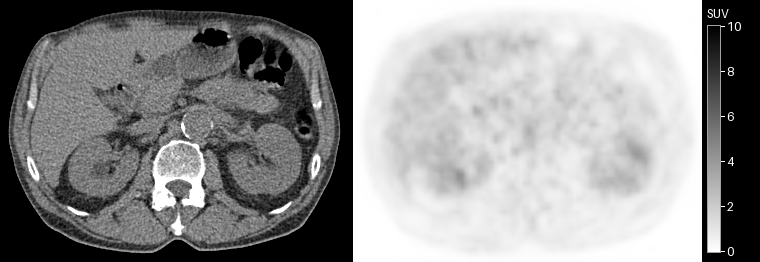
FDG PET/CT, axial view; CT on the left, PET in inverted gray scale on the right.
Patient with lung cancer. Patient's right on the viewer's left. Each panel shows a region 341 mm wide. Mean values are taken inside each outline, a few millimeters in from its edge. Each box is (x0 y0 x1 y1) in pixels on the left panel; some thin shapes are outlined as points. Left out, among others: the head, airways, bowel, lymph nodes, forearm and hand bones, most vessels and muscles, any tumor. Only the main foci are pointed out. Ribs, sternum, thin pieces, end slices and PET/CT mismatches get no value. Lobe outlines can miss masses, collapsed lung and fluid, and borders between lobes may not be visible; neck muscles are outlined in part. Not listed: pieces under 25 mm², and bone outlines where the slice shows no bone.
The slice passes through the abdomen.
Structures:
- Left kidney: (228 123 301 193); SUVmean 2.5
- Right kidney: (68 137 138 196); SUVmean 2.5
- Liver: (31 21 195 186); SUVmean 2.0
- Pancreas: (139 77 179 114); SUVmean 1.8
- Stomach: (137 29 236 80); SUVmean 1.1
- Aorta: (180 109 213 137); SUVmean 1.8
- Inferior vena cava: (136 117 163 133); SUVmean 1.4
- Left deep back muscles: (188 203 256 239); SUVmean 0.7
- Right deep back muscles: (94 203 170 240); SUVmean 0.7
- Left psoas: (207 154 221 188); SUVmean 0.7
- Right psoas: (136 157 149 186); SUVmean 0.9
- Vertebrae (parts of two levels): (151 141 204 210) and (162 195 173 206) and (184 197 195 205) and (173 218 181 233); SUVmean 1.2
- Right ribs: (27 155 38 179) and (68 206 87 214)
- Left ribs: (311 154 320 177) and (271 201 290 213)
On PET there is increased uptake at (104 173 109 179), in or next to the right kidney (peak SUV 4.3 in this picture).